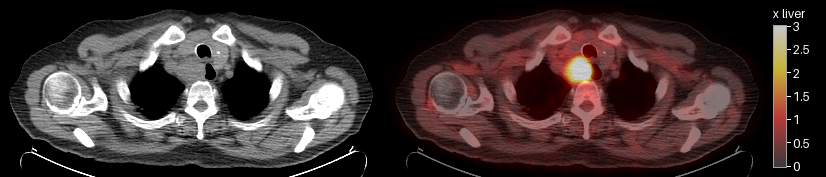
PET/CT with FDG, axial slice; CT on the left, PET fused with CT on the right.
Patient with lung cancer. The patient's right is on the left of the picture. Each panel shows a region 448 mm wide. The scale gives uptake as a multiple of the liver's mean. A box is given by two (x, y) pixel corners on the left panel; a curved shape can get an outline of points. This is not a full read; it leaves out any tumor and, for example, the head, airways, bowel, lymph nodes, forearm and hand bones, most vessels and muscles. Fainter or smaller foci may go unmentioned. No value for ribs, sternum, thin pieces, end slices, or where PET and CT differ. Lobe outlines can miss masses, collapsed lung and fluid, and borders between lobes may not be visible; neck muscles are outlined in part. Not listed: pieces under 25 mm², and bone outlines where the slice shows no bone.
Level of the thoracic inlet.
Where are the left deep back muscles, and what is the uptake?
At (205, 116)-(227, 137); mean uptake 0.4 times the liver's.
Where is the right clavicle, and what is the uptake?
At (152, 26)-(184, 47); mean uptake 0.6 times the liver's.
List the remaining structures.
Right scapula: (70, 84)-(106, 116) and (73, 128)-(92, 145); mean uptake 0.3 times the liver's
Left scapula: outline (312, 95) (318, 110) (326, 117) (308, 121) (314, 137) (302, 150) (297, 151) (296, 147) (303, 136) (306, 122) (289, 115) (286, 108) (293, 105) (303, 106); mean uptake 0.4 times the liver's
Vertebrae (parts of two levels): (185, 82)-(216, 139) and (176, 115)-(181, 123); mean uptake 0.9 times the liver's
Right upper lobe: (130, 64)-(183, 117); mean uptake 0.2 times the liver's
Left humerus: (313, 82)-(345, 117); mean uptake 0.2 times the liver's
Right thyroid lobe: (178, 35)-(201, 55)
Left upper lobe: (224, 63)-(268, 119); mean uptake 0.2 times the liver's
Left clavicle: (213, 25)-(238, 45); mean uptake 0.5 times the liver's
Right deep back muscles: (174, 116)-(196, 136); mean uptake 0.4 times the liver's
Right humerus: (44, 72)-(81, 115); mean uptake 0.2 times the liver's
Left ribs: outline (240, 44) (243, 45) (250, 56) (260, 65) (259, 71) (256, 71) (247, 64) (243, 57) and (270, 80)-(279, 99) and (235, 121)-(263, 129)
Right ribs: (140, 45)-(159, 71) and (119, 83)-(129, 102) and outline (177, 111) (173, 120) (153, 128) (140, 126) (127, 116) (150, 122) (157, 121)
Left thyroid lobe: (201, 36)-(227, 70); mean uptake 0.4 times the liver's
Focal uptake in the chest, near the midline, next to the spine, at (178, 55)-(207, 83): peak above 3 times the liver's mean, the top of the scale.